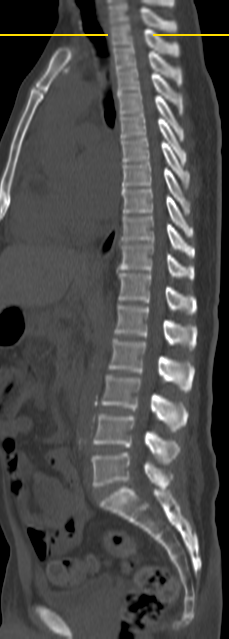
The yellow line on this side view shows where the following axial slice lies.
The line crosses the T2 vertebral body.
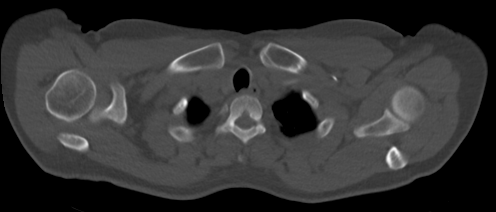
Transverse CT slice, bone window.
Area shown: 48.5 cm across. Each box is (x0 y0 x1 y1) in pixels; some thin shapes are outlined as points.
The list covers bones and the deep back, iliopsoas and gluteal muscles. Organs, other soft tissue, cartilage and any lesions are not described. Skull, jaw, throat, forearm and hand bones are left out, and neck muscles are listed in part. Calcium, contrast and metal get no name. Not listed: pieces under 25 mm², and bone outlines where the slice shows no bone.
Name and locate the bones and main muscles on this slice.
Structures:
- T2 vertebra: (215 95 265 142)
- Left 1st rib: (303 90 317 108)
- Left 2nd rib: (317 118 333 137)
- Right 1st rib: (174 98 187 114)
- Right 2nd rib: (169 126 193 140)
- Left clavicle: (260 44 308 73)
- Right clavicle: (166 43 224 74)
- Left humerus: (388 85 423 124)
- Right humerus: (45 69 96 123)
- Left scapula: (354 108 410 138) and (385 146 407 169)
- Right scapula: (86 84 126 124) and (57 132 88 151)
- Left deep back muscles: (249 137 279 165)
- Right deep back muscles: (206 135 237 162)